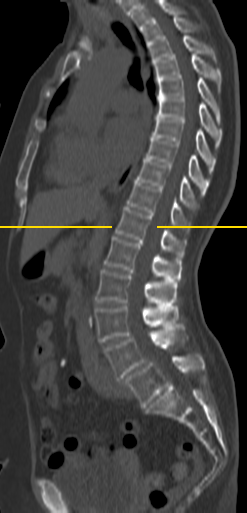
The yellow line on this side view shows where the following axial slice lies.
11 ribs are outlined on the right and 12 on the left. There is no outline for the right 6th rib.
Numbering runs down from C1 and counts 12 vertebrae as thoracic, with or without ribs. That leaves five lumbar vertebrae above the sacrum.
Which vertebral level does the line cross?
The line crosses the T12 vertebral body.
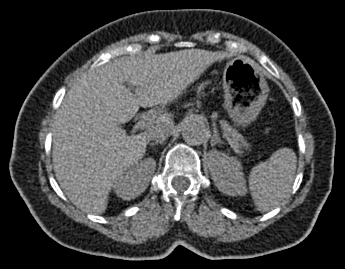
Transverse CT slice, soft-tissue window.
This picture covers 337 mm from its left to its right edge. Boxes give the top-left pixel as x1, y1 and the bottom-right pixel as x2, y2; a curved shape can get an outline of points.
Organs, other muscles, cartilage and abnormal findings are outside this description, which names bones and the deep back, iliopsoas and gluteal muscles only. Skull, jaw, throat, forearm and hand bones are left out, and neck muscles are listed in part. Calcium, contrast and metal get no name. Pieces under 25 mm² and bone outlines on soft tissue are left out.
[{"structure": "part of T11", "location": "x1=175 y1=199 x2=180 y2=219"}, {"structure": "T12 vertebra", "location": "x1=160 y1=144 x2=203 y2=200"}, {"structure": "left 7th rib", "location": "x1=294 y1=98 x2=300 y2=114"}, {"structure": "left 8th rib", "location": "x1=298 y1=135 x2=303 y2=151"}, {"structure": "left 9th rib", "location": "x1=294 y1=173 x2=302 y2=192"}, {"structure": "left 10th rib", "location": "x1=261 y1=209 x2=279 y2=220"}, {"structure": "left 11th rib", "location": "x1=223 y1=209 x2=236 y2=218"}, {"structure": "right 5th rib", "location": "x1=95 y1=55 x2=109 y2=63"}, {"structure": "right 7th rib", "location": "x1=53 y1=87 x2=65 y2=106"}, {"structure": "right 8th rib", "location": "x1=46 y1=133 x2=49 y2=151"}, {"structure": "right 9th rib", "location": "x1=49 y1=176 x2=65 y2=198"}, {"structure": "right 10th rib", "location": "x1=87 y1=215 x2=105 y2=222"}, {"structure": "right 11th rib", "location": "x1=124 y1=207 x2=137 y2=215"}, {"structure": "left deep back muscles", "location": "x1=184 y1=203 x2=245 y2=238"}, {"structure": "right deep back muscles", "location": "x1=117 y1=201 x2=173 y2=238"}]